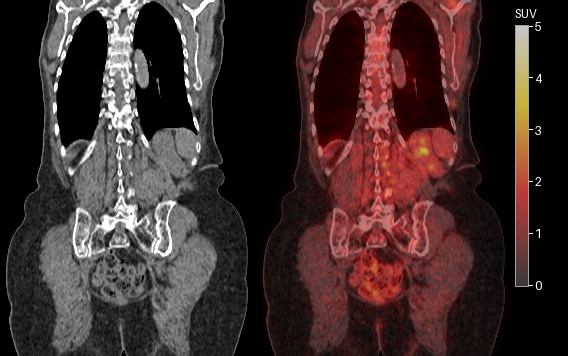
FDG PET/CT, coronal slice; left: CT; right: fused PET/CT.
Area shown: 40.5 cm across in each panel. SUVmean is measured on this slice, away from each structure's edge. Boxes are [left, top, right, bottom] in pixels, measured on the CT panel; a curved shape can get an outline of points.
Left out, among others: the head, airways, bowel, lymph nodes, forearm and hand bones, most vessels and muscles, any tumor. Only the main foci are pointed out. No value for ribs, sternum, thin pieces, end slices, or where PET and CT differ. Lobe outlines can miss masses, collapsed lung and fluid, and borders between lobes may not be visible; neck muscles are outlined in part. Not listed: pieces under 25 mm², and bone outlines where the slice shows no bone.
The plane lies in the back part of the trunk.
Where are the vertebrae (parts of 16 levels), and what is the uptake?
At [122, 0, 129, 3] and [115, 0, 142, 10] and [106, 7, 119, 18] and [127, 11, 133, 20] and [113, 21, 118, 36] and [121, 26, 131, 38] and [111, 37, 129, 51] and [109, 52, 129, 65] and [109, 66, 129, 78] and [108, 79, 112, 87] and [123, 79, 128, 87] and [104, 92, 114, 110] and [124, 92, 129, 102] and [104, 105, 133, 128] and [127, 126, 133, 132] and [115, 133, 124, 141] and [127, 141, 131, 145] and [116, 146, 121, 158] and [118, 163, 121, 175] and [118, 180, 123, 192] and [130, 187, 133, 194] and [113, 195, 131, 213] and [132, 204, 136, 213] and [105, 212, 129, 222]; SUVmean about 1.5.
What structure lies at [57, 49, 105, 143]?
Right lower lobe, SUVmean about 0.5.
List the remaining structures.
Left ribs: [134, 11, 137, 18] and [174, 19, 179, 29] and [130, 22, 134, 29] and [181, 36, 185, 44] and [183, 49, 187, 57] and [184, 64, 187, 74] and [129, 75, 132, 83] and [184, 79, 188, 87] and [130, 88, 133, 98] and [187, 96, 190, 104] and [133, 109, 136, 115] and [193, 116, 198, 128] and [141, 135, 147, 145] and [196, 142, 199, 151] and [191, 157, 195, 164]
Left gluteus maximus: [156, 234, 215, 351]; SUVmean about 0.7
Left lower lobe: [134, 37, 195, 138]; SUVmean about 0.5
Right gluteus maximus: [40, 223, 90, 351]; SUVmean about 0.6
Left upper lobe: [134, 2, 182, 74]; SUVmean about 0.4
Spleen: [174, 127, 194, 158]; SUVmean about 1.5
Left scapula: outline 202,0 214,1 209,1 197,13 193,26 193,31 197,34 196,66 201,82 199,89 196,89 194,87 194,82 196,81 194,63 196,36 193,31 191,13 182,4 194,9 200,5; SUVmean about 1.1
Right deep back muscles: [77, 133, 114, 218] and [107, 0, 119, 5]; SUVmean about 1.2
Left kidney: [152, 131, 186, 175]; SUVmean about 2.1
Left deep back muscles: [124, 135, 159, 205]; SUVmean about 1.6
Right gluteus medius: [68, 214, 73, 229]
Right ilium: [73, 208, 89, 256]; SUVmean about 1.0
Left gluteus medius: [170, 206, 196, 248]; SUVmean about 0.8
Right ribs: [85, 0, 97, 8] and [97, 7, 106, 14] and [73, 17, 79, 27] and [107, 21, 111, 27] and [108, 34, 111, 42] and [66, 36, 72, 44] and [107, 47, 109, 53] and [61, 51, 65, 59] and [105, 60, 108, 68] and [56, 67, 60, 76] and [103, 75, 108, 81] and [54, 82, 56, 91] and [102, 88, 106, 96] and [52, 103, 56, 111] and [99, 109, 103, 115] and [54, 124, 58, 134] and [79, 141, 94, 164] and [61, 146, 64, 155] and [68, 167, 73, 173]
Aorta: [134, 49, 148, 89]; SUVmean about 1.0
Sacrum: [126, 215, 155, 252] and [87, 223, 114, 256] and [108, 234, 129, 248]; SUVmean about 1.1
Right scapula: outline 60,0 67,7 78,8 73,8 67,13 66,31 61,50 57,57 57,51 65,29 65,15 63,12 58,12 56,8 and [80, 0, 84, 6]; SUVmean about 0.9
Left ilium: [154, 200, 175, 256]; SUVmean about 1.1
Right upper lobe: [66, 11, 106, 59]; SUVmean about 0.4